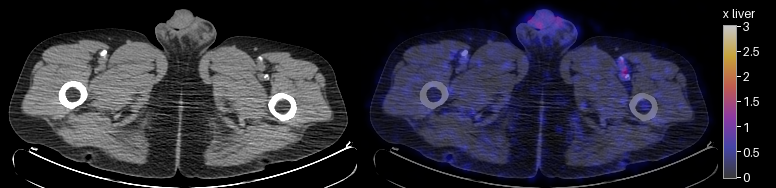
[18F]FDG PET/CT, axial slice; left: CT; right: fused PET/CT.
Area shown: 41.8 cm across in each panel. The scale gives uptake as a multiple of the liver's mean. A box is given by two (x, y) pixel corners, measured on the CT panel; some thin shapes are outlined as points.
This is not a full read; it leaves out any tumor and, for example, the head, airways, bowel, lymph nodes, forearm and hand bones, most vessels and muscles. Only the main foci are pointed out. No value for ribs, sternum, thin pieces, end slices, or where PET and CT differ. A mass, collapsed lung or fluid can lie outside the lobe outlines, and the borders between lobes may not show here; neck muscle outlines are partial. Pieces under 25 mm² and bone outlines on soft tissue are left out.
Level of the upper thighs, below the pelvic bones.
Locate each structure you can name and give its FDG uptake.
The left gluteus maximus is at (208, 126)-(293, 163), mean uptake 0.2 times the liver's. Right gluteus maximus, (61, 115)-(145, 160), mean uptake 0.2 times the liver's. The left femur is at (268, 93)-(296, 120), mean uptake 0.3 times the liver's. Right femur, (59, 81)-(87, 108), mean uptake 0.2 times the liver's.